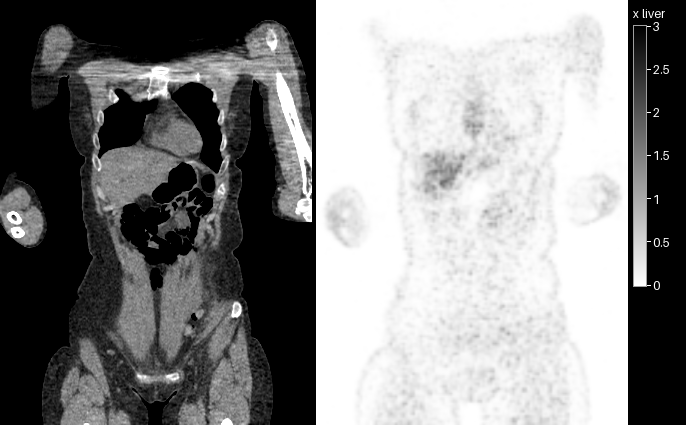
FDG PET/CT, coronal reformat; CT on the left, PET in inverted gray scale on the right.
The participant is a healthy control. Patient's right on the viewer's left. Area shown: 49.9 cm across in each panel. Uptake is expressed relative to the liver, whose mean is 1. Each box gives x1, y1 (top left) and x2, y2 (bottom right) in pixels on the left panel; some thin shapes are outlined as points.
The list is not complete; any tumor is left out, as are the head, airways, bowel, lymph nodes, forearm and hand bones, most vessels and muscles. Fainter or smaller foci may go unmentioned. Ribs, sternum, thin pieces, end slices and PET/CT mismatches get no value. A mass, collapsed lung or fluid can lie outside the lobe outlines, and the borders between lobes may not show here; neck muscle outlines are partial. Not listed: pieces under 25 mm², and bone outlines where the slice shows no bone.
The plane lies in the front part of the trunk.
The liver is at x1=100 y1=148 x2=181 y2=207, mean uptake on this slice 0.7 times the whole liver's mean. Lower lobe of the left lung at x1=202 y1=141 x2=221 y2=170. Lower lobe of the right lung: x1=98 y1=151 x2=102 y2=157. Middle lobe of the right lung x1=98 y1=106 x2=151 y2=151: about 0.1 x liver. The upper lobe of the left lung is at x1=174 y1=85 x2=220 y2=157, about 0.1 x liver. Upper lobe of the right lung: x1=115 y1=91 x2=153 y2=109. Stomach with its contents, x1=149 y1=161 x2=198 y2=204, about 0.1 x liver. The heart muscle is at x1=181 y1=123 x2=203 y2=153. Left ventricle: x1=188 y1=132 x2=199 y2=148. Right ventricle x1=158 y1=114 x2=189 y2=156: about 0.4 x liver. Left iliopsoas muscle, x1=210 y1=324 x2=221 y2=361, about 0.3 x liver. Left iliac bone at x1=232 y1=302 x2=240 y2=317. The left pubic bone near the pubic tubercle is at x1=166 y1=372 x2=178 y2=379. The right pubic bone near the pubic tubercle is at x1=138 y1=375 x2=146 y2=379. Left femur: x1=221 y1=418 x2=231 y2=424. The right femur is at x1=82 y1=422 x2=89 y2=424. Left humerus, outline 277,70 287,86 298,124 311,154 311,209 305,211 300,211 297,207 300,199 304,197 302,171 296,147 278,97 and x1=266 y1=31 x2=276 y2=50, about 0.0 x liver. Sternum: x1=147 y1=66 x2=169 y2=97. Right ribs: x1=108 y1=89 x2=117 y2=100 and x1=97 y1=111 x2=103 y2=119 and x1=93 y1=155 x2=100 y2=169. Left ribs: x1=195 y1=75 x2=198 y2=80 and x1=212 y1=94 x2=215 y2=100 and x1=218 y1=113 x2=222 y2=122 and x1=219 y1=135 x2=225 y2=150 and x1=221 y1=158 x2=227 y2=169 and x1=218 y1=185 x2=223 y2=194.